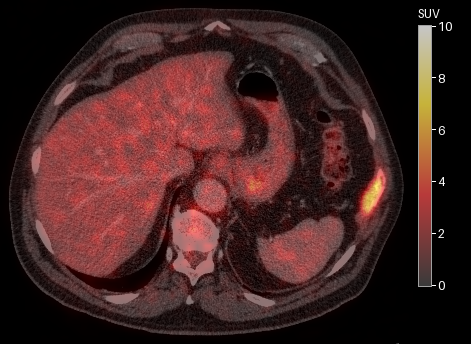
[18F]FDG PET/CT, axial view; fused image.
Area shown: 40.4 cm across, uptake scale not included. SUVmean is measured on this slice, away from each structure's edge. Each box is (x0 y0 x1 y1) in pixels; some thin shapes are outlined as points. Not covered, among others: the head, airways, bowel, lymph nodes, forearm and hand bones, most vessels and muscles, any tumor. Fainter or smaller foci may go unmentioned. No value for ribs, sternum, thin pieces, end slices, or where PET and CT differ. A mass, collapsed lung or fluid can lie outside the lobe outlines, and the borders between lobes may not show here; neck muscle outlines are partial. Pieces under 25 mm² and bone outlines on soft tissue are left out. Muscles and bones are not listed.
Level of the lung bases and upper abdomen.
Liver, (36 51 244 274), SUVmean about 2.4. The right lower lobe is at outline 165,235 167,242 160,264 141,287 107,290 93,287 76,274 102,280 118,280 137,274 159,253. Spleen, (258 215 343 282), SUVmean about 1.9, below the liver. Stomach, (228 71 294 203), SUVmean about 1.9; within 1 cm of its outline or inside it: peak SUV 5.0 in this picture. Aorta (193 178 226 211): SUVmean about 2.3, similar to the liver. The inferior vena cava is at (165 168 183 179).
A focus of increased uptake lies at the edge of a left rib, at (362 176 382 213); peak SUV 7.1 in this picture.